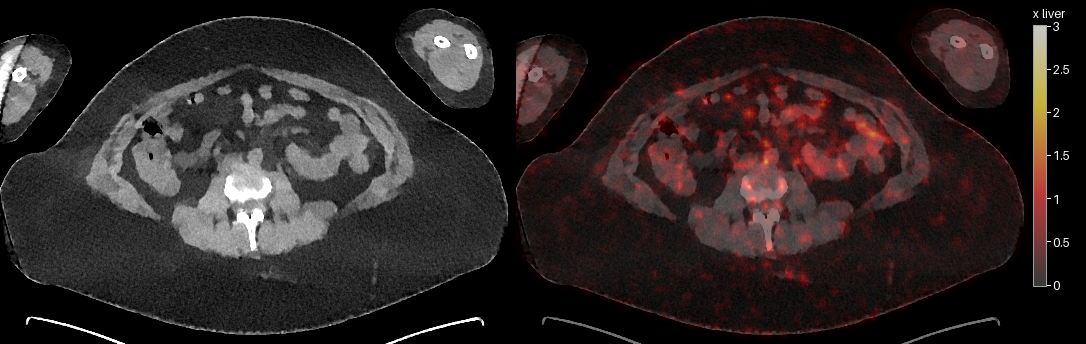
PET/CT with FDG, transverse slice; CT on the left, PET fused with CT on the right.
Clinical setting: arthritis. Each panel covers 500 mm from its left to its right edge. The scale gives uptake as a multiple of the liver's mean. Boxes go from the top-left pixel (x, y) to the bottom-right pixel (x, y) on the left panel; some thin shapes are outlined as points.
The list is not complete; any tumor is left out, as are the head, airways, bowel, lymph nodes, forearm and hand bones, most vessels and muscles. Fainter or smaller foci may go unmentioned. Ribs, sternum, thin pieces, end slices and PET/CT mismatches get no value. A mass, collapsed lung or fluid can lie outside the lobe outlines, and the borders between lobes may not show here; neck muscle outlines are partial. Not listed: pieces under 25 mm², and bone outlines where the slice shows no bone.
Abdomen.
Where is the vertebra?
At (224, 184) to (271, 200) and outline (255, 210) (263, 214) (263, 220) (255, 223) (254, 249) (250, 249) (247, 227) (243, 222) (236, 220) (236, 215) (243, 212) (251, 218).
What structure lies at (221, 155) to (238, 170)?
Inferior vena cava.
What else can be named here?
Aorta: (247, 149) to (261, 163)
Right deep back muscles: (184, 222) to (247, 254); mean uptake 0.2 times the liver's
Right psoas: (201, 178) to (223, 212); mean uptake 0.1 times the liver's
Left psoas: (272, 172) to (297, 206); mean uptake 0.2 times the liver's
Left deep back muscles: (258, 213) to (322, 252); mean uptake 0.2 times the liver's